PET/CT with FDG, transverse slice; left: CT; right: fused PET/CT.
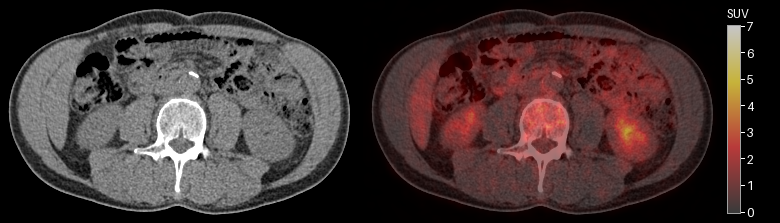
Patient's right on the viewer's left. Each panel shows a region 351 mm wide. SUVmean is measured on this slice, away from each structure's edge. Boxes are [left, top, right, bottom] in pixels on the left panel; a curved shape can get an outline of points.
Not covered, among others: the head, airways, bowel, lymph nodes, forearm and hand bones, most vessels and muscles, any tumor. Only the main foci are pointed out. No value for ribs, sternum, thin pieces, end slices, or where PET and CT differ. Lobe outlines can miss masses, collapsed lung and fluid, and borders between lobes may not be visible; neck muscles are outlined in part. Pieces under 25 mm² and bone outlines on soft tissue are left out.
Abdomen.
Anatomy and uptake:
Left kidney: [244, 113, 293, 160]; SUVmean 2.3
Right kidney: [79, 108, 118, 144]; SUVmean 2.0
Liver: [45, 51, 79, 147]; SUVmean 1.5
Aorta: [179, 71, 199, 90]; SUVmean 1.1
Left deep back muscles: [185, 161, 255, 201]; SUVmean 0.5
Right deep back muscles: [97, 158, 173, 201]; SUVmean 0.6
Left psoas: [208, 96, 238, 147]; SUVmean 0.5
Right psoas: [119, 97, 153, 143]; SUVmean 0.6
Vertebra: outline 171,99 196,102 206,119 201,146 206,148 207,155 199,152 195,158 184,162 179,190 176,190 176,164 169,155 159,155 156,160 149,153 134,152 136,148 156,143 159,136 157,116 160,108; SUVmean 2.1
Increased uptake in or close to the left kidney lies at [261, 128, 267, 135]; peak SUV 4.6 in this picture.